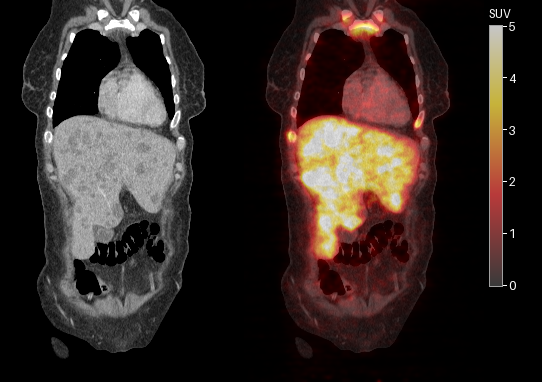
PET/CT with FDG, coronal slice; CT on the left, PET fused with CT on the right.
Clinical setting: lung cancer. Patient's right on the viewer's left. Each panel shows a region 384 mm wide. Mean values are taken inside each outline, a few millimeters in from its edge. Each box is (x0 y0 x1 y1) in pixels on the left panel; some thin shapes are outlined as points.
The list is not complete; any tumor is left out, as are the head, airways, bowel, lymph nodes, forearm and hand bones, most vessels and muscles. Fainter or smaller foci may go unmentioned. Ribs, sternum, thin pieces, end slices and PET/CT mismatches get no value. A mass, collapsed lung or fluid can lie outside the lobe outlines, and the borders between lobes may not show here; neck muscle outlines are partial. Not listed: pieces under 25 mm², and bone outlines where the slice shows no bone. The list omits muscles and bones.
The plane lies in the front part of the trunk.
The gallbladder is at (93 225 112 241), SUVmean 1.0. The liver is at (53 116 174 227) and outline 65,186 74,191 78,198 81,198 81,207 89,211 89,216 94,215 100,225 94,224 92,227 93,252 84,258 80,258 72,252 73,211 76,198, SUVmean 3.1 outside the focus. Right middle lobe, (53 76 102 123), SUVmean 0.4. Left upper lobe, (127 29 173 117), SUVmean 0.3. The right upper lobe is at (61 29 119 78), SUVmean 0.4. Myocardium at (144 96 166 125). Right atrium (97 75 112 106): SUVmean 1.0. Left ventricle, (151 105 162 122), SUVmean 1.1. Right ventricle, (105 71 154 125), SUVmean 1.2.
There is a focus of increased uptake at the edge of the liver (peak above SUV 5, the top of the scale), at (147 194 154 204).
There is increased uptake at (60 122 112 155), (58 168 92 197), (92 153 117 182), (76 216 86 231), (133 147 147 155) and (101 219 107 226) (brightest of these: peak above SUV 5, the top of the scale).